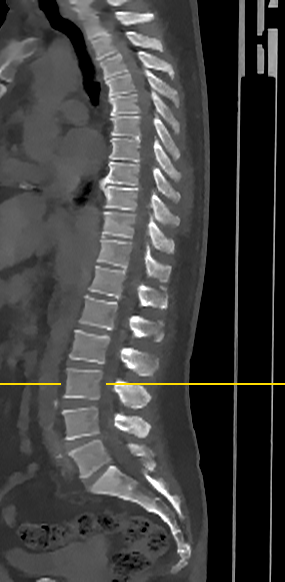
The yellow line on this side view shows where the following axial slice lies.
The slice is at L3.
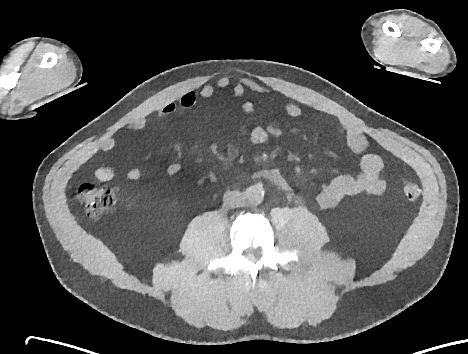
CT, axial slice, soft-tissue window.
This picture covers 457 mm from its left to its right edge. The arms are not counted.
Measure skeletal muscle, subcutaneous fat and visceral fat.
Subcutaneous fat: 177 cm²
Visceral fat: 354 cm²
Skeletal muscle: 244 cm², mean density 52 HU